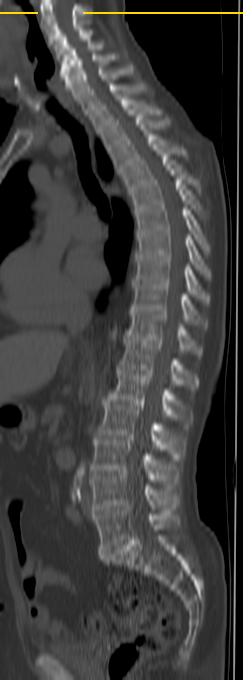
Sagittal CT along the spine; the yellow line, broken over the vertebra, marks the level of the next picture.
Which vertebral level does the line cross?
The line runs through the body of C2.
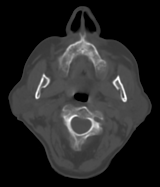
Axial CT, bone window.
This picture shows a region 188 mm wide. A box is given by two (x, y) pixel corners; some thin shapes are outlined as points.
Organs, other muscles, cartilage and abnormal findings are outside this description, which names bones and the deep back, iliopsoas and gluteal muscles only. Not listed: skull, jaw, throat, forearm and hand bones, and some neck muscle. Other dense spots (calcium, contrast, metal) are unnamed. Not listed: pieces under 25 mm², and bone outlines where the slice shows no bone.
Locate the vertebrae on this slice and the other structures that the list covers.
C2 vertebra: (62, 105)-(103, 150)